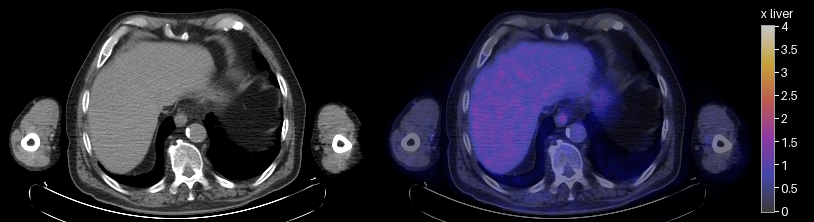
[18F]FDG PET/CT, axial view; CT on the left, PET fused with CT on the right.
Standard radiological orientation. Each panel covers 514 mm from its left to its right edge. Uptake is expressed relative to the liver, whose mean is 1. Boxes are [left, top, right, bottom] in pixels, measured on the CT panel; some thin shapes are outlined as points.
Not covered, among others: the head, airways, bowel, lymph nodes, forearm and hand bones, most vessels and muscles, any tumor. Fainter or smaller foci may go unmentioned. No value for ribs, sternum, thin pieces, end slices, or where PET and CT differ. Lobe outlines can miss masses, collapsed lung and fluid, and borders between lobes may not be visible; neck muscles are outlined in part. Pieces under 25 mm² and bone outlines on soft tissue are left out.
Lower chest and upper abdomen.
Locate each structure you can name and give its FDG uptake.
Liver, [88, 42, 212, 172], mean uptake on this slice 1.0 times the whole liver's mean. Left lower lobe [204, 113, 282, 179]: mean uptake 0.3 times the liver's. Right lower lobe: outline 167,117 171,117 174,127 162,143 163,166 160,177 143,187 133,187 110,176 110,174 116,174 127,177 144,174 154,168 158,159 156,139. The left upper lobe is at [254, 53, 266, 66] and [270, 75, 277, 85]. Stomach at [215, 92, 221, 99]. The aorta is at [186, 123, 206, 142], mean uptake 0.8 times the liver's. Inferior vena cava: [160, 109, 167, 113]. Left deep back muscles [195, 187, 231, 200]: mean uptake 0.3 times the liver's. Right deep back muscles [145, 187, 186, 204]: mean uptake 0.4 times the liver's. Left humerus [333, 135, 351, 152]: mean uptake 0.2 times the liver's. Right humerus, [21, 133, 39, 151], mean uptake 0.2 times the liver's. Vertebrae (parts of two levels) [170, 141, 209, 193] and [189, 194, 192, 199]: mean uptake 0.6 times the liver's. Right ribs: [97, 45, 109, 67] and [83, 91, 87, 111] and [83, 134, 91, 153] and [103, 175, 126, 192] and [150, 181, 163, 191]. The left ribs are at [277, 75, 286, 96] and [282, 119, 287, 138] and [253, 164, 275, 185] and [216, 176, 233, 187].